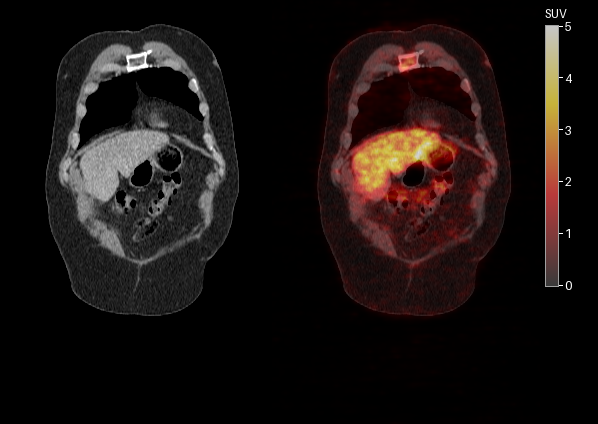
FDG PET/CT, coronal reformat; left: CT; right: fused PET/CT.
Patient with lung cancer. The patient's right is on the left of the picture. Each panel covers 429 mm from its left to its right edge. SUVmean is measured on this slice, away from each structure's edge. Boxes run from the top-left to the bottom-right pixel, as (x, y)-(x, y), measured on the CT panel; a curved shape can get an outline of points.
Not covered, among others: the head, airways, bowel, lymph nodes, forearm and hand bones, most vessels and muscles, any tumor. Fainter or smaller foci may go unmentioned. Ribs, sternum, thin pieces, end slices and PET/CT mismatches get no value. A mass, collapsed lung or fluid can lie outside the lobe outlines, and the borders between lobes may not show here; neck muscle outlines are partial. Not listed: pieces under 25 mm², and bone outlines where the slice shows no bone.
The plane lies in the front part of the trunk.
[{"structure": "liver", "location": "(79, 131)-(168, 202)", "uptake": "mean SUV 3.0"}, {"structure": "middle lobe of the right lung", "location": "(79, 94)-(135, 145)", "uptake": "mean SUV 0.3, well below the liver"}, {"structure": "upper lobe of the left lung", "location": "(137, 68)-(202, 119)", "uptake": "mean SUV 0.3, well below the liver"}, {"structure": "upper lobe of the right lung", "location": "(89, 73)-(135, 97)", "uptake": "mean SUV 0.3, well below the liver"}, {"structure": "stomach with its contents", "location": "(128, 144)-(182, 187)", "uptake": "mean SUV 1.2; in or next to it: peak above the display maximum of SUV 5"}, {"structure": "right ventricle", "location": "(153, 113)-(166, 127)"}, {"structure": "sternum", "location": "(126, 53)-(146, 70)"}]